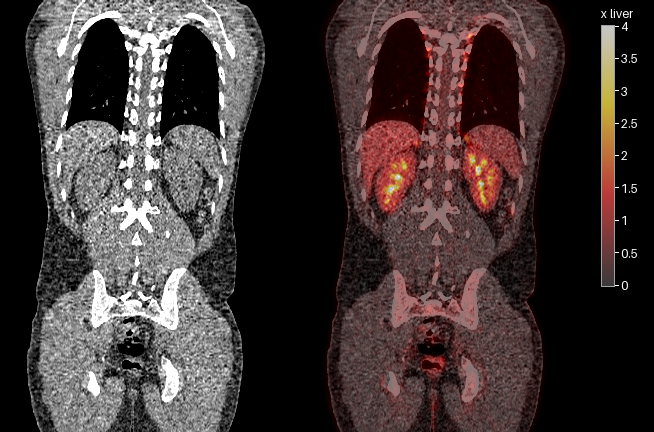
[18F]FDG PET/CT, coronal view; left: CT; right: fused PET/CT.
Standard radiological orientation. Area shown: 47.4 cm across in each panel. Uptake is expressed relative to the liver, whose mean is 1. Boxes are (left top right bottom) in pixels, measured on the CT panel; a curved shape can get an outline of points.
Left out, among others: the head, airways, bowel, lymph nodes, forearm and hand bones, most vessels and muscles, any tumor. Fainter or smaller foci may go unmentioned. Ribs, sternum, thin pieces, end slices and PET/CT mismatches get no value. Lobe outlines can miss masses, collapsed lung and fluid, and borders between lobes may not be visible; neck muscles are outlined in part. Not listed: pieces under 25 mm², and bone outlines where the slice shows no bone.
The plane lies in the back part of the trunk.
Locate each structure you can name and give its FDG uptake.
Outlined structures:
Left kidney: (162 148 200 210); mean uptake 1.6 times the liver's
Right kidney: (74 152 114 210); mean uptake 1.8 times the liver's
Liver: (61 122 116 192); mean uptake on this slice 1.0 times the whole liver's mean
Left lower lobe: (159 28 217 138); mean uptake 0.3 times the liver's
Right lower lobe: (66 32 128 132); mean uptake 0.3 times the liver's
Left upper lobe: (184 26 192 28)
Right upper lobe: (84 19 118 44); mean uptake 0.3 times the liver's
Spleen: (167 127 217 178); mean uptake 0.8 times the liver's
Left deep back muscles: (140 227 173 285) and (153 0 171 31); mean uptake 0.3 times the liver's
Right deep back muscles: (93 220 133 292) and (128 0 148 31); mean uptake 0.3 times the liver's
Left gluteus maximus: (145 313 230 431); mean uptake 0.2 times the liver's
Right gluteus maximus: (42 291 120 431); mean uptake 0.2 times the liver's
Left gluteus medius: (178 275 207 333); mean uptake 0.2 times the liver's
Right gluteus medius: (76 274 93 309); mean uptake 0.2 times the liver's
Left ilium: (161 268 185 328); mean uptake 0.6 times the liver's
Left hip bone: (161 357 178 402); mean uptake 0.5 times the liver's
Right ilium: (91 269 108 327); mean uptake 0.6 times the liver's
Right ischium: (87 370 98 394); mean uptake 0.3 times the liver's
Sacrum: (104 291 162 323); mean uptake 0.7 times the liver's
Left scapula: outline 209,7 212,7 219,16 225,36 233,47 234,52 232,58 226,50 225,40 217,16
Right scapula: outline 74,10 73,20 70,26 64,52 59,56 57,53 57,47 59,46 62,38 67,34
Vertebrae (parts of 14 levels): (147 22 151 30) and (129 29 169 46) and (133 45 146 55) and (151 45 164 56) and (135 59 141 69) and (152 60 158 71) and (135 78 139 88) and (151 78 155 88) and (133 95 138 104) and (149 97 153 106) and (129 110 136 123) and (148 113 153 125) and (129 130 134 145) and (146 135 152 147) and (127 155 133 167) and (145 155 152 170) and (123 179 130 188) and (145 180 150 191) and outline 126,199 129,199 131,208 135,212 142,207 143,202 147,202 150,206 156,206 159,211 158,213 145,212 146,227 142,225 138,217 135,217 125,226 128,212 126,210 114,211 111,208 112,206 120,208 125,204 and (120 220 124 229) and (148 223 152 232) and (165 231 167 236) and (131 233 140 245) and (134 256 138 266) and (132 272 136 285); mean uptake 0.6 times the liver's outside the focus
Right ribs: outline 114,10 114,11 115,12 117,12 118,13 119,13 119,14 120,15 120,17 118,17 117,18 114,18 113,17 99,17 98,18 95,18 94,19 94,20 93,20 91,22 91,24 88,25 87,26 87,27 86,28 85,28 83,31 82,31 81,32 81,34 80,35 80,36 79,36 79,32 81,30 81,29 83,27 83,26 85,24 85,22 87,22 88,21 89,21 90,20 90,19 94,19 95,18 97,18 98,17 98,16 102,16 104,14 104,13 105,13 106,12 113,12 114,11 and (120 26 128 34) and (125 41 131 50) and (72 44 78 58) and (129 57 133 66) and (68 67 73 80) and (129 75 133 84) and (66 89 70 102) and (126 92 131 102) and (125 108 128 116) and (61 113 66 123) and (121 133 126 140) and (56 136 60 148) and (120 161 125 167) and (57 164 59 176) and (61 190 64 200)
Left ribs: (186 13 207 24) and (169 28 178 34) and (214 42 220 56) and (164 45 170 53) and (160 62 166 69) and (219 67 223 81) and (157 78 163 87) and (219 92 222 107) and (156 94 161 103) and (155 113 160 121) and (220 120 223 135) and (153 136 160 144) and (222 149 225 163) and (154 160 158 167) and (219 177 221 189) and (212 204 214 211)
Increased uptake in or close to the left kidney lies at (168 154 175 164), (175 160 186 175) and (177 180 185 204); highest among them: peak over 4 x liver, where the scale ends. On PET there is increased uptake at (83 173 102 195), (84 199 88 204) and (100 161 106 169), in or next to the right kidney (brightest of these: peak over 4 x liver, where the scale ends).
There is a focus of increased uptake at the edge of the spine (peak uptake 2.3 times the liver's mean), at (167 35 171 39). There is a focus of increased uptake in the chest, left of the midline, next to the left lower lobe and a left rib (peak uptake 1.6 times the liver's mean), at (167 41 169 43). At the edge of a vertebra, degenerative change or muscle can take up FDG; infection, inflammation or a tumor can look the same.